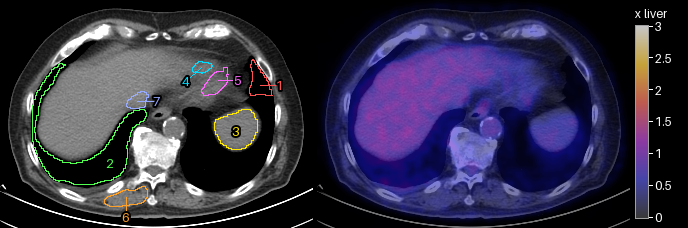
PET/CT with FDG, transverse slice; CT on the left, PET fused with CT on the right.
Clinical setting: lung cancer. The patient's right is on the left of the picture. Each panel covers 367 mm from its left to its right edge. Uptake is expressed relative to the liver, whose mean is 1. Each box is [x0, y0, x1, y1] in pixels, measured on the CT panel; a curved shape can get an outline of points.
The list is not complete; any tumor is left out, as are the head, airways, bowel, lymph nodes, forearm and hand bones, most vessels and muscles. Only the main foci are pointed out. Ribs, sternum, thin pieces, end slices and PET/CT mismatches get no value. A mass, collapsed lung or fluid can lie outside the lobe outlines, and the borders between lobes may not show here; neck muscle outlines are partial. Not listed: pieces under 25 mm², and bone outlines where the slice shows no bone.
Lower chest and upper abdomen.
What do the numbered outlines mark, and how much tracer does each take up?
1: left upper lobe
2: right lower lobe, mean uptake 0.5 times the liver's
3: spleen
4: right ventricle
5: myocardium
6: right deep back muscles, mean uptake 0.4 times the liver's
7: inferior vena cava, mean uptake 0.8 times the liver's
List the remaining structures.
Liver: [37, 49, 172, 158]; here 1.0 times the whole liver's mean
Left lower lobe: [181, 95, 273, 190]; mean uptake 0.3 times the liver's
Right middle lobe: [62, 44, 89, 63]
Aorta: [163, 117, 185, 136]; mean uptake 0.8 times the liver's
Left deep back muscles: [158, 186, 198, 206]; mean uptake 0.4 times the liver's
Vertebrae (parts of two levels): [135, 143, 175, 168] and [128, 173, 165, 187] and [148, 196, 155, 204]
Right ribs: [52, 50, 65, 64] and [27, 93, 32, 113] and [27, 140, 38, 165] and [107, 182, 122, 192] and [59, 189, 84, 201]
Left ribs: [257, 58, 272, 81] and [274, 105, 279, 124] and [266, 146, 275, 164] and [230, 181, 253, 196] and [186, 184, 202, 195]